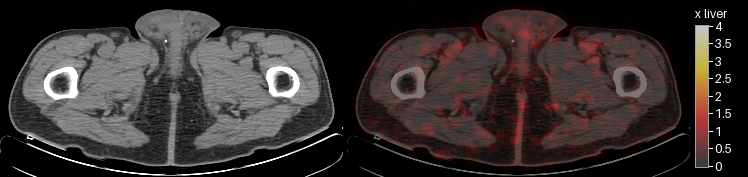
PET/CT with FDG, axial slice; CT on the left, PET fused with CT on the right.
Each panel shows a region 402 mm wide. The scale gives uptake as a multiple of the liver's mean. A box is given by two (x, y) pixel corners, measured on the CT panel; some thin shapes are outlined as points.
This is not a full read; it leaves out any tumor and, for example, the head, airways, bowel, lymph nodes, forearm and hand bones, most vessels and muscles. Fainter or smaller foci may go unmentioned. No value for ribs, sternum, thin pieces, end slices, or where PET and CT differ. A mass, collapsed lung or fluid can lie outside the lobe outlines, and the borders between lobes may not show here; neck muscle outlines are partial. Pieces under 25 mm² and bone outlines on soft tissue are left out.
Level of the upper thighs, below the pelvic bones.
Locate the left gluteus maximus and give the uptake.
At (197, 105)-(292, 148); about 0.2 x liver.
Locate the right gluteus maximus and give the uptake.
At (50, 108)-(145, 145); about 0.2 x liver.
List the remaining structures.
Right femur: (43, 66)-(78, 99); about 0.1 x liver
Left femur: (266, 66)-(299, 97); about 0.1 x liver